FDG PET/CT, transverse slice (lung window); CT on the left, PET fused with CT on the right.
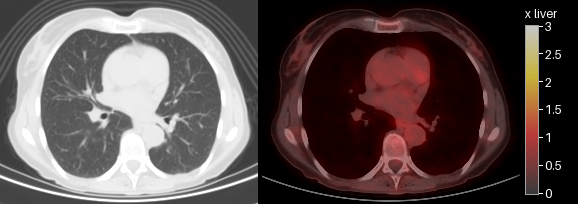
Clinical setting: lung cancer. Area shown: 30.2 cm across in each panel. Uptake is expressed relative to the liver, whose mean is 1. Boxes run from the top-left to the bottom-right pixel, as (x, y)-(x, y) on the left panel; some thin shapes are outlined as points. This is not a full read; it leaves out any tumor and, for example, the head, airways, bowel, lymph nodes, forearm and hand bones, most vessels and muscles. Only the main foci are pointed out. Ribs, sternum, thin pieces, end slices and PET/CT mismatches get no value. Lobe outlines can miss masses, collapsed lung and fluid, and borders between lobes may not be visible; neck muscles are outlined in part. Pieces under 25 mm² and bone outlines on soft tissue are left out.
Thoracic level.
Outlined structures:
- Lower lobe of the left lung: (149, 100)-(221, 174); about 0.2 x liver
- Lower lobe of the right lung: (41, 110)-(132, 177); about 0.2 x liver
- Middle lobe of the right lung: (41, 54)-(105, 113); about 0.2 x liver
- Upper lobe of the left lung: (131, 32)-(219, 114); about 0.2 x liver
- Upper lobe of the right lung: (54, 29)-(131, 58)
- Left atrium: (117, 91)-(148, 114)
- Right atrium: (103, 54)-(116, 78)
- Aorta: (110, 59)-(140, 85) and (142, 124)-(163, 146); about 0.7 x liver
- Right ventricular outflow tract where it becomes the main pulmonary artery: (141, 51)-(166, 83)
- Left paraspinal muscles: (138, 175)-(169, 189); about 0.3 x liver
- Right paraspinal muscles: (106, 176)-(130, 189); about 0.3 x liver
- Left scapula: (226, 128)-(237, 141)
- Right scapula: (22, 129)-(34, 144)
- Sternum: (112, 20)-(138, 32)
- Vertebrae (parts of two levels): (121, 134)-(145, 173) and (131, 174)-(137, 184)
- Right ribs: (43, 50)-(55, 72) and (36, 99)-(39, 116) and (40, 129)-(46, 148) and (100, 157)-(121, 178) and (53, 160)-(66, 178)
- Left ribs: (206, 54)-(216, 72) and (221, 90)-(224, 105) and (217, 122)-(221, 137) and (198, 155)-(211, 174) and (145, 157)-(166, 177)